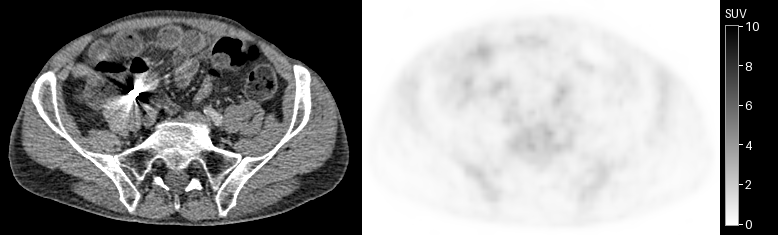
FDG PET/CT, transverse slice; CT on the left, PET in inverted gray scale on the right.
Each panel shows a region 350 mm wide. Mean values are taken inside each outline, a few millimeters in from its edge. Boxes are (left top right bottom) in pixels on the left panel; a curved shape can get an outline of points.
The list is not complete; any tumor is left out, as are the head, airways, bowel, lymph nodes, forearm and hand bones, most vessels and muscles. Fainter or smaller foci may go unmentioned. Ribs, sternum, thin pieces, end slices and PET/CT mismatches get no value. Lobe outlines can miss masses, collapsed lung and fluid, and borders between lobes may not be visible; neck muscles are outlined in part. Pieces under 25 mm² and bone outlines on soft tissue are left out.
Pelvis.
Left iliac artery at (204 107 223 126). Right iliac artery: (145 105 152 109). Left iliac vein: (187 111 212 129). The right iliac vein is at (142 111 155 127). The left paraspinal muscles are at (184 191 213 218), mean SUV 0.4. The right paraspinal muscles are at (140 187 170 215), mean SUV 0.4. Left gluteus maximus, (237 182 295 210), mean SUV 0.4. Right gluteus maximus, (70 182 116 207), mean SUV 0.4. The left gluteus medius is at outline 321,99 332,105 335,114 332,146 327,155 310,169 247,192 248,182 259,171 311,129, mean SUV 0.4. The right gluteus medius is at outline 25,108 32,108 50,133 71,153 106,174 112,180 113,189 33,158 22,143, mean SUV 0.4. Left iliopsoas muscle, (224 80 296 153), mean SUV 0.5. Right iliacus muscle outline 60,100 80,133 85,136 110,133 115,137 115,146 110,150 97,150 80,143 60,115: mean SUV 0.6. Right psoas muscle (105 102 139 133): mean SUV 0.6. Left iliac bone, outline 294,65 306,68 309,73 310,109 306,124 244,182 236,194 235,204 226,215 219,215 217,191 228,176 244,157 267,153 291,126 297,96, mean SUV 1.2. Right iliac bone, outline 54,70 56,107 62,126 83,148 113,157 139,194 135,209 130,212 122,203 113,180 40,116 33,101 34,87 42,74, mean SUV 1.2. The sacrum is at (114 122 241 189) and (185 179 201 190) and (154 177 167 189), mean SUV 1.5.